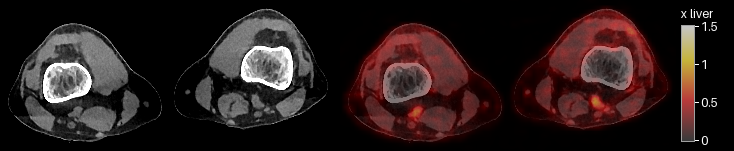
18F-FDG PET/CT, axial view; left: CT; right: fused PET/CT.
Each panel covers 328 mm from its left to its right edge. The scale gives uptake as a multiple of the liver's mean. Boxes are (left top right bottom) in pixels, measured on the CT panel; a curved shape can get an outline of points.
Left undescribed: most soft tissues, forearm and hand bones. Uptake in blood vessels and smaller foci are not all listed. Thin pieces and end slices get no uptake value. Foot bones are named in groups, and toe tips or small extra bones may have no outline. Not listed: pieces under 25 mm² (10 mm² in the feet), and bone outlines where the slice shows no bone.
Thighs.
Anatomy and uptake:
- Left femur: (240 45 293 88); mean uptake 0.1 times the liver's
- Right femur: (42 62 92 102); mean uptake 0.1 times the liver's